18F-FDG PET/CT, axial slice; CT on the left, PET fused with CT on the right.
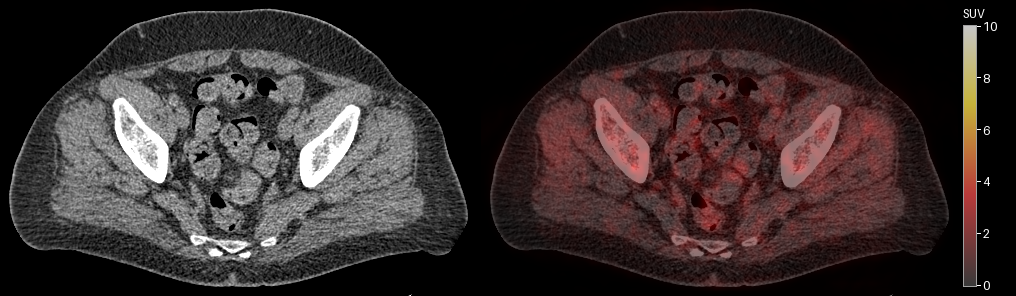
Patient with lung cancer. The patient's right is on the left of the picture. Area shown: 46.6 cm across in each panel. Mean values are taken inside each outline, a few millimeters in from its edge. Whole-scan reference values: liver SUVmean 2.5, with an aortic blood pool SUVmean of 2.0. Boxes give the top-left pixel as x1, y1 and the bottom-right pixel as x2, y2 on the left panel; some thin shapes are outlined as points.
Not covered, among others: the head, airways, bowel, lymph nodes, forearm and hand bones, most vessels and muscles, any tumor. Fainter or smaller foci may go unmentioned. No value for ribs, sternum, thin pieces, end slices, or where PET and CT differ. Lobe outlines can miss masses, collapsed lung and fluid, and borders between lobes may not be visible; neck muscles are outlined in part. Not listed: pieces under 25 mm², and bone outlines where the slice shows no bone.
Pelvis.
The left external iliac artery is at x1=287 y1=107 x2=298 y2=118. Right external iliac artery: x1=168 y1=93 x2=178 y2=106. Left external iliac vein x1=278 y1=116 x2=292 y2=138: SUVmean 1.3, below the liver. Right external iliac vein at x1=176 y1=105 x2=187 y2=127. The left gluteus maximus is at x1=272 y1=188 x2=420 y2=258, SUVmean 1.0. Right gluteus maximus x1=53 y1=178 x2=191 y2=254: SUVmean 0.8. Left gluteus medius x1=325 y1=114 x2=411 y2=201: SUVmean 1.3. Right gluteus medius, x1=58 y1=113 x2=112 y2=184, SUVmean 1.4. Left gluteus minimus, outline 375,114 389,118 377,143 366,157 341,177 333,177 342,159 358,140 362,122, SUVmean 1.6. Right gluteus minimus outline 87,105 98,105 103,110 112,137 137,172 122,170 99,149 85,120 84,108: SUVmean 1.2. The left iliopsoas is at x1=293 y1=85 x2=366 y2=141, SUVmean 1.1. Right iliopsoas x1=102 y1=79 x2=174 y2=137: SUVmean 1.1. The left ilium is at x1=299 y1=105 x2=358 y2=187, SUVmean 1.6. Right ilium x1=113 y1=98 x2=167 y2=183: SUVmean 2.0. Sacrum, x1=190 y1=235 x2=249 y2=257 and x1=261 y1=238 x2=275 y2=246, SUVmean 1.1.